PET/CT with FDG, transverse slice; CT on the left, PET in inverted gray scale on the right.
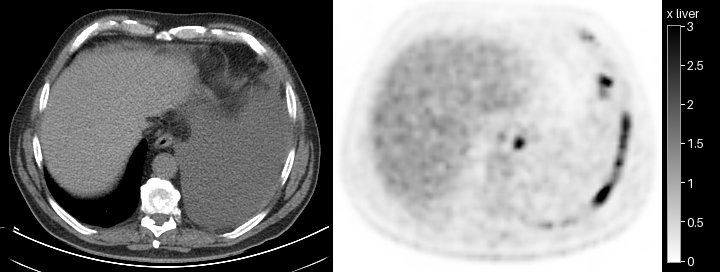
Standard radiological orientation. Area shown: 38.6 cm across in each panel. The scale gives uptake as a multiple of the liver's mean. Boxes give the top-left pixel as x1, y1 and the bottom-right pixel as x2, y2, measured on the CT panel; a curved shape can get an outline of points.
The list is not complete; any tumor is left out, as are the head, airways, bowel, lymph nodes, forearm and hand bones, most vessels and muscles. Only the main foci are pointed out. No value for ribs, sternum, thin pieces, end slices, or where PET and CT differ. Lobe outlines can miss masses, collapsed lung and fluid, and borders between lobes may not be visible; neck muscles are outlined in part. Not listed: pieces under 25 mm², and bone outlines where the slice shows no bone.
Level of the lung bases and upper abdomen.
Liver x1=42 y1=46 x2=190 y2=195: mean uptake on this slice 1.0 times the whole liver's mean. Right lower lobe, outline 143,140 146,142 146,150 139,175 137,203 123,220 109,227 84,223 67,211 49,189 45,174 72,198 97,199 107,196 121,182 131,156, mean uptake 0.6 times the liver's. The myocardium is at x1=203 y1=91 x2=211 y2=98. The aorta is at x1=152 y1=153 x2=176 y2=178, mean uptake 0.8 times the liver's. Inferior vena cava: x1=138 y1=119 x2=152 y2=130. Left deep back muscles x1=162 y1=232 x2=205 y2=247: mean uptake 0.4 times the liver's. Right deep back muscles, x1=111 y1=230 x2=151 y2=245, mean uptake 0.4 times the liver's. Sternum: x1=161 y1=33 x2=167 y2=37. Vertebrae (parts of three levels): x1=155 y1=180 x2=176 y2=192 and x1=142 y1=181 x2=178 y2=213 and x1=144 y1=217 x2=152 y2=222 and outline 143,219 154,226 161,227 174,224 174,227 165,230 159,235 155,235 150,229 142,225 and x1=166 y1=219 x2=173 y2=224 and x1=153 y1=240 x2=158 y2=247. Right ribs: x1=40 y1=83 x2=48 y2=109 and x1=34 y1=138 x2=41 y2=166 and outline 50,201 78,224 86,229 95,231 95,233 85,234 77,230 59,215. Left ribs at x1=286 y1=86 x2=295 y2=119 and x1=281 y1=152 x2=293 y2=184 and x1=176 y1=210 x2=178 y2=217 and outline 260,214 264,214 263,217 243,233 235,237 222,236 234,231.
A focus of increased uptake lies in the lower chest or upper abdomen, left of the midline, at x1=261 y1=183 x2=278 y2=203; peak above 3 times the liver's mean, the top of the scale. There is a focus of increased uptake in the lower chest or upper abdomen, left of the midline (peak above 3 times the liver's mean, the top of the scale), at x1=267 y1=77 x2=278 y2=86. There is a focus of increased uptake in the lower chest or upper abdomen, left of the midline (peak above 3 times the liver's mean, the top of the scale), at x1=182 y1=138 x2=190 y2=147. There is a focus of increased uptake at the edge of a left rib (peak uptake 2.9 times the liver's mean), at x1=283 y1=159 x2=288 y2=166. Focal uptake in the lower chest or upper abdomen, left of the midline, at x1=287 y1=117 x2=295 y2=148: peak uptake 2.8 times the liver's mean.